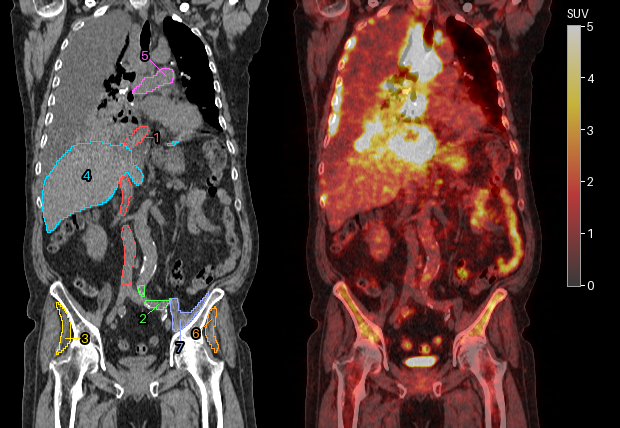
18F-FDG PET/CT, coronal slice; CT on the left, PET fused with CT on the right.
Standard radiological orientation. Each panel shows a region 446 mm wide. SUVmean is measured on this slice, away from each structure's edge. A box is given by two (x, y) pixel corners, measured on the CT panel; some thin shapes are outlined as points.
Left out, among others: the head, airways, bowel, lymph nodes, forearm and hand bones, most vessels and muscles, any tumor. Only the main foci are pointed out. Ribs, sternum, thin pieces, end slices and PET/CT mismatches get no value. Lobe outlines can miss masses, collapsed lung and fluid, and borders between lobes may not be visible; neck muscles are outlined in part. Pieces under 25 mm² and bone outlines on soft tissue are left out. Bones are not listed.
The plane lies in the middle of the trunk.
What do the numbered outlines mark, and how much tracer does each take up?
1: inferior vena cava, SUVmean about 1.2
2: left iliac or femoral artery
3: right gluteus minimus, SUVmean about 0.6
4: liver, SUVmean about 2.1
5: pulmonary artery, SUVmean about 1.7
6: left gluteus minimus, SUVmean about 0.8
7: left iliopsoas, SUVmean about 1.0
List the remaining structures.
Right adrenal gland: (113, 199)-(116, 205)
Urinary bladder: (119, 355)-(155, 367); peak over SUV 5, where the scale ends
Right kidney: (82, 225)-(106, 260); SUVmean about 2.0
Left upper lobe: (164, 19)-(221, 130); SUVmean about 0.6
Pancreas: (172, 178)-(184, 189); SUVmean about 1.6
Stomach: (153, 146)-(184, 174); SUVmean about 2.8; in or next to it: peak SUV 4.2 in this picture
Myocardium: outline (179, 99) (185, 99) (196, 105) (201, 115) (201, 123) (198, 129) (186, 136) (176, 136) (167, 132) (167, 128) (170, 130) (185, 130) (195, 121) (195, 116) (189, 108) (176, 104); SUVmean about 1.5
Left atrium: (142, 96)-(175, 125); SUVmean about 1.8
Left ventricle: (167, 105)-(194, 129); SUVmean about 1.6
Aorta: (134, 201)-(156, 282) and (152, 47)-(169, 63); SUVmean about 1.4
Right iliac artery: (111, 323)-(114, 328) and (118, 308)-(121, 311)
Left common iliac vein: (128, 289)-(149, 303)
Left iliac vein: (164, 319)-(170, 329)
Right iliac vein: outline (120, 285) (128, 287) (128, 292) (117, 306) (111, 322) (107, 324) (106, 317) (115, 307); SUVmean about 0.8
Portal and splenic vein: (167, 182)-(171, 187)
Left gluteus medius: (217, 302)-(231, 346); SUVmean about 1.0
Right gluteus medius: (40, 297)-(58, 361); SUVmean about 0.8
Right iliopsoas: outline (103, 285) (108, 285) (109, 287) (109, 299) (105, 311) (100, 317) (99, 324) (94, 326) (75, 309) (70, 297) (85, 310) (93, 312) (97, 307) (97, 300); SUVmean about 0.9
Increased uptake in the chest, near the midline, next to the liver covers (71, 19)-(158, 166) (peak over SUV 5, where the scale ends). Increased uptake in the chest, right of the midline covers (45, 84)-(59, 134) (peak over SUV 5, where the scale ends). Focal uptake in the chest, right of the midline, next to a right rib, at (63, 36)-(72, 50): peak over SUV 5, where the scale ends. There is a focus of increased uptake in the chest, left of the midline (peak over SUV 5, where the scale ends), at (150, 30)-(160, 44). There is a focus of increased uptake at the edge of a right rib (peak over SUV 5, where the scale ends), at (38, 195)-(41, 200). A focus of increased uptake lies in the chest, right of the midline, next to a right rib, at (59, 53)-(64, 61); peak over SUV 5, where the scale ends.
There is increased uptake outside the named organs at (228, 229)-(233, 239), (228, 259)-(232, 266) and (195, 210)-(199, 215) (brightest of these: peak SUV 4.9 in this picture).